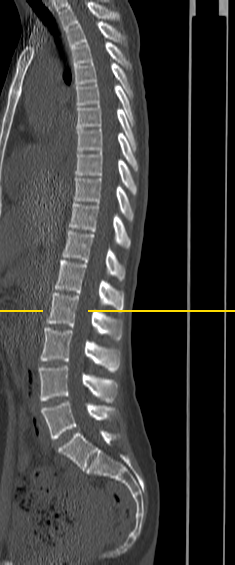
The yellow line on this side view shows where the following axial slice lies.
Level: L2.
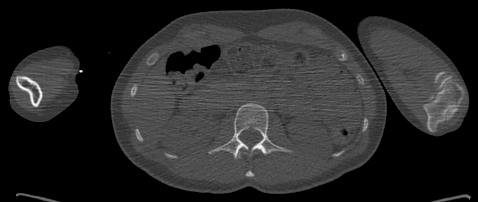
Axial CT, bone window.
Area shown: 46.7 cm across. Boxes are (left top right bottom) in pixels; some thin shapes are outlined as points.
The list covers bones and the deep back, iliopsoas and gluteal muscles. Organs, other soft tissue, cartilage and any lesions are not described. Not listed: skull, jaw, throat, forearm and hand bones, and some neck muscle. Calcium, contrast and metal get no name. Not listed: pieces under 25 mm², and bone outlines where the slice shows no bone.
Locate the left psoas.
At (271 117 284 139).
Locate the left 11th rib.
At (363 118 367 130).
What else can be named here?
Right deep back muscles: (180 154 245 180)
Right psoas: (219 118 228 139)
Left deep back muscles: (256 152 321 182)
Right 12th rib: (165 154 176 157)
Right 10th rib: (131 84 136 94)
Left humerus: (424 81 463 131)
Right 9th rib: (148 54 158 63)
Right 11th rib: (135 129 142 140)
L2 vertebra: outline 248,103 264,107 268,115 265,134 271,143 288,151 263,153 256,148 251,153 251,147 259,143 263,135 249,126 238,135 248,150 240,146 236,156 228,150 209,153 232,139 237,111
Right humerus: (16 75 42 107)
Left 10th rib: (357 74 362 83)
Left 12th rib: (333 151 344 156)
Left 9th rib: (340 54 345 60)